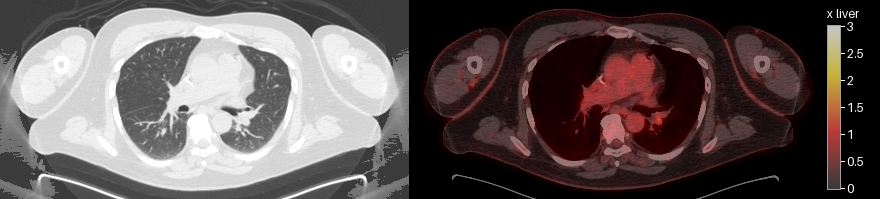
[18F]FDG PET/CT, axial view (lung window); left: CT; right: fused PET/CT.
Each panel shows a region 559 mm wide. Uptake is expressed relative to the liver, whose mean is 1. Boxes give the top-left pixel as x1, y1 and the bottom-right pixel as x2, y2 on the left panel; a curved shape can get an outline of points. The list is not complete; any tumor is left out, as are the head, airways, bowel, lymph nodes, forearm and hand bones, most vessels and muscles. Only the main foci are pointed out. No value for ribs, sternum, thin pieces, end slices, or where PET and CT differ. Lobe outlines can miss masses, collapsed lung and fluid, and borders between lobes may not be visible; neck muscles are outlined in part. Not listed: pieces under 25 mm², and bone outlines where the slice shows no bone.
Chest.
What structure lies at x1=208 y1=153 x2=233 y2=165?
Left deep back muscles, mean uptake 0.3 times the liver's.
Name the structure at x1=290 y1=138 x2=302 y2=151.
Left scapula.
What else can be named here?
Left lower lobe: x1=220 y1=120 x2=272 y2=152; mean uptake 0.3 times the liver's
Left upper lobe: x1=237 y1=46 x2=290 y2=132; mean uptake 0.2 times the liver's
Right deep back muscles: x1=178 y1=155 x2=200 y2=169; mean uptake 0.2 times the liver's
Aorta: x1=191 y1=57 x2=216 y2=80 and x1=211 y1=113 x2=230 y2=132; mean uptake 0.9 times the liver's
Right humerus: x1=53 y1=56 x2=69 y2=73; mean uptake 0.2 times the liver's
Right ribs: x1=136 y1=41 x2=150 y2=50 and x1=115 y1=59 x2=122 y2=71 and x1=109 y1=81 x2=114 y2=97 and x1=114 y1=108 x2=122 y2=133 and x1=140 y1=157 x2=171 y2=165
Vertebrae (parts of two levels): x1=189 y1=116 x2=211 y2=142 and x1=191 y1=146 x2=217 y2=156 and x1=202 y1=161 x2=205 y2=165; mean uptake 0.7 times the liver's
Right upper lobe: x1=116 y1=37 x2=199 y2=117; mean uptake 0.2 times the liver's
Right scapula: x1=98 y1=137 x2=116 y2=154
Left humerus: x1=341 y1=55 x2=356 y2=72; mean uptake 0.2 times the liver's
Right lower lobe: x1=121 y1=108 x2=191 y2=159; mean uptake 0.3 times the liver's
Pulmonary artery: outline 222,56 231,56 240,64 237,77 229,88 195,102 174,103 176,95 202,82 215,79 219,73 219,59; mean uptake 0.8 times the liver's
Left ribs: x1=259 y1=48 x2=275 y2=52 and x1=285 y1=58 x2=294 y2=68 and x1=292 y1=78 x2=297 y2=92 and x1=284 y1=102 x2=291 y2=128 and x1=234 y1=148 x2=268 y2=159
Sternum: x1=194 y1=26 x2=219 y2=37